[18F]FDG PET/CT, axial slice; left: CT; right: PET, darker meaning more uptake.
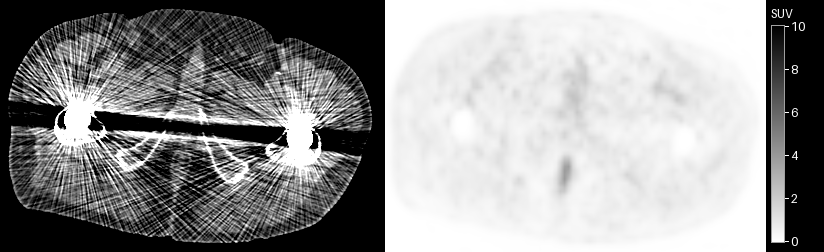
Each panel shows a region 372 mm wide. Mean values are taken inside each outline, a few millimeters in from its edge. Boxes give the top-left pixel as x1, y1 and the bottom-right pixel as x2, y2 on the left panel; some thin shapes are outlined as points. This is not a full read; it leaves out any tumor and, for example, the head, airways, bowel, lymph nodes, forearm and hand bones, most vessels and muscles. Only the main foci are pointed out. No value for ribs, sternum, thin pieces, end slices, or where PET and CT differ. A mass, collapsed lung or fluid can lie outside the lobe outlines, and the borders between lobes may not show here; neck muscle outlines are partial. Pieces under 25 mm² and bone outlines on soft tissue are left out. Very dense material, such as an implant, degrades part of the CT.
Pelvic level.
Structures:
- Left gluteus maximus: x1=197 y1=189 x2=296 y2=229; SUVmean 0.7
- Right gluteus maximus: x1=44 y1=158 x2=145 y2=217; SUVmean 0.7
- Left inferior pubic (ischiopubic) ramus and ischium: x1=201 y1=135 x2=247 y2=183; SUVmean 0.8
- Left inferior pubic (ischiopubic) ramus: x1=198 y1=110 x2=205 y2=122
- Right inferior pubic (ischiopubic) ramus and ischium: x1=115 y1=132 x2=165 y2=169; SUVmean 0.7
- Right inferior pubic (ischiopubic) ramus: x1=165 y1=112 x2=177 y2=119
- Left femur: x1=267 y1=118 x2=321 y2=167; SUVmean 0.2
- Right femur: x1=53 y1=100 x2=99 y2=147; SUVmean 0.3